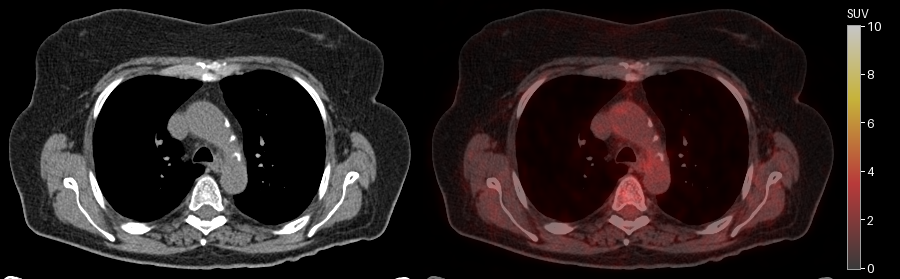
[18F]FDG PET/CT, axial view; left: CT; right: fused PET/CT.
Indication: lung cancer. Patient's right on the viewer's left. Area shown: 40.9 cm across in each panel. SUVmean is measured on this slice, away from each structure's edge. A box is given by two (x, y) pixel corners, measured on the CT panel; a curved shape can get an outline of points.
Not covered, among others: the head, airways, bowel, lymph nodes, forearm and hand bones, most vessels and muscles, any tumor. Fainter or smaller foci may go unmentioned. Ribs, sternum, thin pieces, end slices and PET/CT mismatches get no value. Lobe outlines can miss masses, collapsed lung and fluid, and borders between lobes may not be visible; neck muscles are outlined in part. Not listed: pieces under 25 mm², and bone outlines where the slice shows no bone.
The slice passes through the chest.
Outlined structures:
- Left lower lobe: (235, 203)-(290, 224)
- Left upper lobe: (220, 71)-(324, 218); SUVmean 0.5
- Right upper lobe: (94, 76)-(202, 221); SUVmean 0.5
- Aorta: (188, 102)-(247, 193); SUVmean 1.8
- Left deep back muscles: (211, 226)-(247, 245); SUVmean 0.9
- Right deep back muscles: (166, 226)-(199, 245); SUVmean 1.2
- Left scapula: outline (349, 172) (355, 172) (358, 175) (346, 186) (342, 201) (333, 213) (309, 235) (310, 230) (321, 222) (340, 200) (343, 183)
- Right scapula: outline (66, 178) (74, 179) (78, 188) (80, 205) (99, 228) (113, 237) (112, 240) (100, 231) (80, 209) (75, 192) (64, 185)
- Sternum: (199, 63)-(224, 80)
- Vertebra: (189, 177)-(222, 210) and (185, 216)-(227, 233); SUVmean 2.6
- Right ribs: (94, 80)-(119, 118) and (91, 173)-(104, 207) and (123, 223)-(150, 233)
- Left ribs: (295, 77)-(325, 121) and (319, 166)-(328, 198) and (274, 217)-(307, 233)